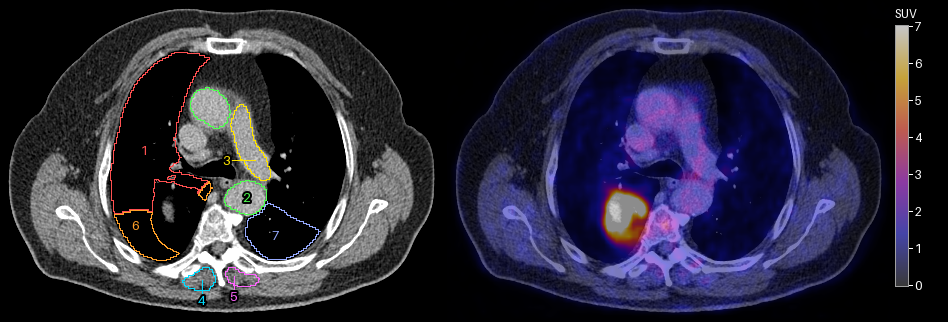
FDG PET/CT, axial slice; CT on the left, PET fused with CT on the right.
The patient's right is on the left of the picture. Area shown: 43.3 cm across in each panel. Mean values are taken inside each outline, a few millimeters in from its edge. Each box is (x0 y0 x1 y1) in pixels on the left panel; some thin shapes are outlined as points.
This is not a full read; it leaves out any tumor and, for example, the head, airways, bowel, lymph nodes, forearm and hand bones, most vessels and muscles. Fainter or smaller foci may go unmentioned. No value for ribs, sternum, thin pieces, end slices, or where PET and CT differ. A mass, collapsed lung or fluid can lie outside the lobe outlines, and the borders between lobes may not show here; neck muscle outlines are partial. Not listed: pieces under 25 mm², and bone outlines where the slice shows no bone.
The slice passes through the chest.
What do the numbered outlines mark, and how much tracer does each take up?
1: right upper lobe, SUVmean 0.7
2: aorta, SUVmean 1.9
3: pulmonary artery, SUVmean 1.8
4: right deep back muscles, SUVmean 1.2
5: left deep back muscles, SUVmean 1.4
6: right lower lobe, SUVmean 0.5
7: left lower lobe, SUVmean 0.7
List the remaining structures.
Left upper lobe: (257 55 344 230); SUVmean 0.6
Left scapula: outline 375,199 387,203 382,209 369,215 360,233 347,248 317,267 316,264 319,261 333,256 355,236 371,202
Right scapula: outline 60,206 68,206 77,214 91,250 101,259 114,265 117,270 111,270 89,250 84,242 82,229 75,220 57,215 56,209
Sternum: (205 38 244 54)
Vertebrae (parts of two levels): (197 204 236 245) and (222 249 252 271) and (199 252 212 262) and (207 255 235 285) and (182 264 199 276); SUVmean 2.5
Right ribs: (99 144 110 214) and (114 238 139 262) and outline 195,241 200,246 195,259 175,277 157,270 159,267 176,263 188,255
Left ribs: outline 339,114 346,126 350,151 352,152 352,176 350,180 344,140 337,120 and (325 200 344 239) and outline 235,239 243,249 267,261 313,256 293,270 259,272 239,254 234,245
A focus of increased uptake lies in the right lung field, in or next to the right lower lobe, at (155 188 201 243); peak above SUV 7, the top of the scale.